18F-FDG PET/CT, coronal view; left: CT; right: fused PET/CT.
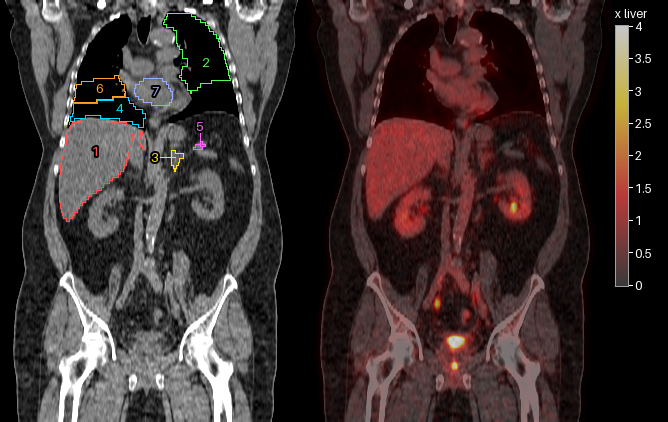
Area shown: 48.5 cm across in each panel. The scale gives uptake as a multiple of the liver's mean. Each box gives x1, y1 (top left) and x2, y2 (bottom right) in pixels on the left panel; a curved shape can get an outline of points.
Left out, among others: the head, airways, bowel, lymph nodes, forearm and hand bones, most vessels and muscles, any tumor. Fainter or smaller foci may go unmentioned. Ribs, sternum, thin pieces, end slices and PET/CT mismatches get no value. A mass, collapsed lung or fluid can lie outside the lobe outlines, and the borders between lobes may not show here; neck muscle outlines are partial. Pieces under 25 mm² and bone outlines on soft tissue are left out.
The plane lies in the middle of the trunk.
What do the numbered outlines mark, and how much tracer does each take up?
1: liver, mean uptake on this slice 1.0 times the whole liver's mean
2: left upper lobe, mean uptake 0.2 times the liver's
3: left adrenal gland
4: right lower lobe, mean uptake 0.3 times the liver's
5: portal and splenic vein
6: right middle lobe, mean uptake 0.2 times the liver's
7: left atrium, mean uptake 0.8 times the liver's
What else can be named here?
Urinary bladder: x1=135 y1=331 x2=161 y2=343; peak above 4 times the liver's mean, the top of the scale
Left kidney: x1=190 y1=169 x2=223 y2=218; mean uptake 1.1 times the liver's
Right kidney: x1=87 y1=188 x2=123 y2=237; mean uptake 1.2 times the liver's
Left lower lobe: x1=169 y1=81 x2=238 y2=121; mean uptake 0.2 times the liver's
Right upper lobe: x1=77 y1=16 x2=131 y2=83; mean uptake 0.2 times the liver's
Pancreas: x1=197 y1=150 x2=216 y2=158
Stomach: x1=168 y1=125 x2=186 y2=143; mean uptake 0.5 times the liver's
Myocardium: x1=173 y1=97 x2=185 y2=108
Aorta: x1=146 y1=166 x2=166 y2=246 and x1=150 y1=28 x2=173 y2=43; mean uptake 0.7 times the liver's
Left iliac artery: outline 168,272 172,275 172,296 175,302 178,303 179,308 172,305 171,297 165,290 165,278
Left iliac vein: x1=142 y1=266 x2=161 y2=290 and x1=171 y1=306 x2=179 y2=318; mean uptake 0.8 times the liver's
Right iliac vein: outline 133,263 140,263 140,271 132,281 122,305 120,308 116,308 116,303 123,296 124,284 130,274; mean uptake 0.7 times the liver's
Inferior vena cava: x1=134 y1=206 x2=142 y2=262 and x1=129 y1=128 x2=142 y2=168; mean uptake 0.9 times the liver's
Pulmonary artery: x1=132 y1=59 x2=152 y2=74 and x1=157 y1=50 x2=176 y2=62; mean uptake 0.8 times the liver's
Left gluteus medius: x1=229 y1=291 x2=249 y2=352; mean uptake 0.2 times the liver's
Right gluteus medius: x1=44 y1=291 x2=66 y2=358; mean uptake 0.2 times the liver's
Left gluteus minimus: x1=214 y1=303 x2=229 y2=355; mean uptake 0.2 times the liver's
Right gluteus minimus: x1=64 y1=294 x2=80 y2=349; mean uptake 0.3 times the liver's
Left iliopsoas: x1=173 y1=253 x2=221 y2=324; mean uptake 0.2 times the liver's
Right iliopsoas: outline 115,269 118,272 116,293 110,303 106,321 102,321 83,302 79,296 77,284 80,281 89,294 93,294 94,297 102,297 111,287 112,272; mean uptake 0.2 times the liver's
Left ilium and acetabulum: outline 225,275 232,275 236,287 227,294 221,303 211,328 212,343 209,346 206,343 195,343 189,349 184,349 181,353 181,358 179,358 182,338 187,328 193,322 197,322 201,316 205,316 209,309 216,305 223,290; mean uptake 0.4 times the liver's
Left pubic bone: x1=156 y1=372 x2=163 y2=390
Right ilium and acetabulum: outline 66,272 71,272 75,290 84,305 90,309 94,316 97,316 107,325 112,338 115,358 112,358 110,349 104,349 99,343 84,343 82,340 84,333 83,322 75,300 72,299 71,294 65,287 61,287 60,283 60,278; mean uptake 0.4 times the liver's
Right inferior pubic (ischiopubic) ramus: x1=129 y1=375 x2=136 y2=390
Left clavicle: x1=203 y1=0 x2=211 y2=2
Right clavicle: x1=98 y1=0 x2=104 y2=8
Left femur: x1=187 y1=341 x2=232 y2=421; mean uptake 0.2 times the liver's
Right femur: x1=59 y1=341 x2=107 y2=421; mean uptake 0.3 times the liver's
Left humerus: x1=236 y1=0 x2=263 y2=21; mean uptake 0.2 times the liver's
Right humerus: x1=42 y1=0 x2=60 y2=21; mean uptake 0.3 times the liver's
Left scapula: x1=225 y1=0 x2=231 y2=5
Vertebra: x1=149 y1=0 x2=157 y2=5
Right ribs: x1=110 y1=13 x2=118 y2=21 and x1=92 y1=28 x2=99 y2=33 and x1=83 y1=44 x2=87 y2=52 and x1=77 y1=59 x2=81 y2=65 and x1=72 y1=72 x2=76 y2=77 and x1=70 y1=84 x2=74 y2=93 and x1=67 y1=100 x2=71 y2=105 and x1=64 y1=116 x2=68 y2=124 and x1=60 y1=138 x2=63 y2=146 and x1=54 y1=166 x2=57 y2=174
Left ribs: x1=184 y1=6 x2=194 y2=15 and x1=207 y1=22 x2=214 y2=27 and x1=220 y1=38 x2=224 y2=43 and x1=225 y1=50 x2=230 y2=58 and x1=230 y1=66 x2=234 y2=74 and x1=233 y1=78 x2=237 y2=87 and x1=236 y1=94 x2=241 y2=102 and x1=239 y1=113 x2=243 y2=124 and x1=244 y1=138 x2=248 y2=146 and x1=252 y1=166 x2=254 y2=174
Increased uptake in or close to the left kidney lies at x1=203 y1=203 x2=210 y2=212; peak above 4 times the liver's mean, the top of the scale.
Further areas of uptake in the abdomen or pelvis: x1=145 y1=363 x2=150 y2=368 and x1=127 y1=300 x2=131 y2=308; highest among them: peak uptake 3.9 times the liver's mean.